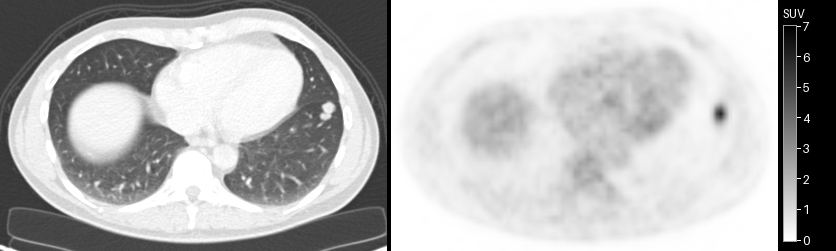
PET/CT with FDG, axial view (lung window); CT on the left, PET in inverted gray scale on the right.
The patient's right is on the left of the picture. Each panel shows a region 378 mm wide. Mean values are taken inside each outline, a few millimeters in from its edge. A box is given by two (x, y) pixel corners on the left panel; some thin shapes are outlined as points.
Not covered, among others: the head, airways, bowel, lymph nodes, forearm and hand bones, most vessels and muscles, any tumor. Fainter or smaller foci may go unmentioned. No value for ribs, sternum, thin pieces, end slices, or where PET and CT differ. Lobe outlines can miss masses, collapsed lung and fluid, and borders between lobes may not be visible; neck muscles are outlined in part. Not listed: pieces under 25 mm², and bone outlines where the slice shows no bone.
Lower chest and upper abdomen.
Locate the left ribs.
At (292, 31)-(312, 47) and (332, 72)-(343, 91) and (344, 108)-(351, 128) and (335, 146)-(343, 167) and outline (214, 179) (230, 195) (260, 210) (247, 210) (226, 203) (213, 188) and (284, 186)-(321, 213).
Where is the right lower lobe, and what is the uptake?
Outline (73, 86) (91, 86) (75, 96) (67, 125) (71, 144) (87, 160) (118, 160) (139, 144) (139, 126) (149, 113) (138, 95) (143, 95) (146, 100) (152, 119) (177, 135) (183, 146) (170, 159) (168, 173) (155, 189) (150, 192) (144, 189) (142, 193) (145, 195) (136, 192) (133, 198) (129, 193) (124, 200) (124, 181) (110, 188) (118, 193) (116, 195) (103, 193) (98, 187) (101, 181) (97, 179) (92, 183) (95, 195) (89, 182) (80, 186) (81, 182) (69, 178) (62, 170) (48, 128) (48, 106) (53, 91); SUVmean 0.6.
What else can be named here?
Right deep back muscles: (138, 205)-(188, 228); SUVmean 0.9
Myocardium: outline (270, 49) (285, 49) (300, 63) (303, 81) (297, 101) (289, 113) (268, 130) (254, 134) (235, 133) (232, 126) (254, 125) (271, 117) (292, 90) (295, 81) (292, 63) (286, 57) (273, 56) (262, 62) (248, 81) (224, 100) (221, 111) (216, 107) (215, 97) (219, 89) (247, 63); SUVmean 1.7
Aorta: (213, 145)-(237, 168); SUVmean 1.5
Right ventricle: (181, 43)-(269, 96); SUVmean 1.5
Left upper lobe: outline (275, 34) (314, 52) (337, 92) (337, 99) (315, 99) (297, 105) (304, 72) (298, 58); SUVmean 0.4
Vertebrae (parts of two levels): (162, 151)-(221, 202) and (187, 206)-(197, 225); SUVmean 1.8
Liver: (73, 88)-(135, 147); SUVmean 2.0
Inferior vena cava: (167, 117)-(198, 134)
Sternum: (189, 39)-(194, 47)
Left deep back muscles: (196, 205)-(252, 228); SUVmean 0.9
Left atrium: (222, 117)-(231, 125)
Left lower lobe: (224, 98)-(342, 204); SUVmean 0.5
Right middle lobe: (53, 38)-(177, 96); SUVmean 0.3
Right ribs: (67, 40)-(94, 57) and (45, 72)-(57, 88) and (41, 102)-(47, 122) and (47, 142)-(55, 162) and outline (168, 180) (172, 182) (173, 187) (158, 204) (137, 210) (119, 210) (152, 197) (165, 186) and (65, 182)-(95, 207)
Right atrium: (156, 68)-(212, 130); SUVmean 1.5
Left ventricle: (222, 57)-(294, 125); SUVmean 1.8
Focal uptake in the left lung field, in or next to the left lower lobe, at (324, 107)-(334, 120): peak SUV 5.9 in this picture.